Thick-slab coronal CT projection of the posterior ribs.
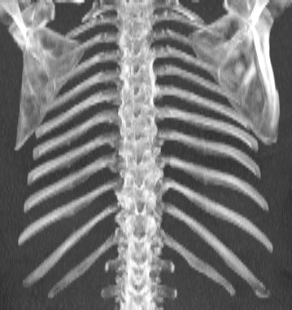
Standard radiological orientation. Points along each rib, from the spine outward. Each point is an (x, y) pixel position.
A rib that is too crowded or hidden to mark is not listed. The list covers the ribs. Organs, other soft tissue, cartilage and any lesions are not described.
Right 1st rib: (106, 8) (85, 18)
Left 1st rib: (165, 4) (185, 11)
Right 2nd rib: (106, 19) (85, 27)
Left 2nd rib: (164, 16) (185, 20)
Right 3rd rib: (106, 36) (85, 46)
Left 3rd rib: (164, 34) (185, 40)
Right 4th rib: (106, 56) (85, 65)
Left 4th rib: (164, 51) (185, 57)
Right 5th rib: (106, 75) (85, 85) (65, 97)
Left 5th rib: (164, 69) (185, 75) (206, 84)
Right 6th rib: (107, 95) (86, 104) (66, 116)
Left 6th rib: (165, 89) (186, 95) (207, 104)
Right 7th rib: (107, 116) (87, 125) (67, 138)
Left 7th rib: (165, 110) (186, 116) (208, 123)
Right 8th rib: (108, 138) (88, 147) (68, 159)
Left 8th rib: (166, 135) (188, 140) (209, 147)
Right 9th rib: (109, 160) (89, 170) (68, 182)
Left 9th rib: (168, 160) (189, 168) (210, 175)
Right 10th rib: (110, 185) (89, 198) (69, 209)
Left 10th rib: (168, 183) (189, 194) (210, 206)
Right 11th rib: (110, 209) (89, 225) (68, 242)
Left 11th rib: (169, 208) (189, 221) (210, 238)
Right 12th rib: (110, 241) (89, 260) (68, 278)
Left 12th rib: (168, 240) (189, 257) (209, 270)